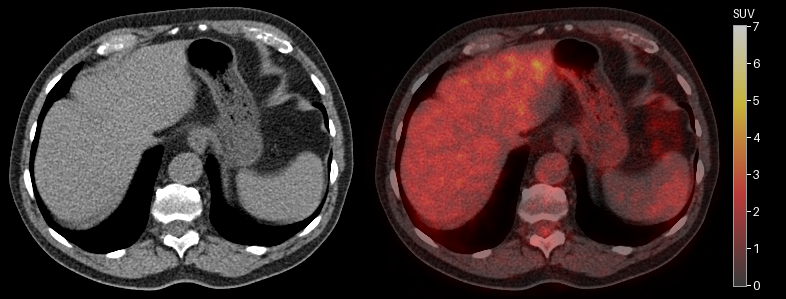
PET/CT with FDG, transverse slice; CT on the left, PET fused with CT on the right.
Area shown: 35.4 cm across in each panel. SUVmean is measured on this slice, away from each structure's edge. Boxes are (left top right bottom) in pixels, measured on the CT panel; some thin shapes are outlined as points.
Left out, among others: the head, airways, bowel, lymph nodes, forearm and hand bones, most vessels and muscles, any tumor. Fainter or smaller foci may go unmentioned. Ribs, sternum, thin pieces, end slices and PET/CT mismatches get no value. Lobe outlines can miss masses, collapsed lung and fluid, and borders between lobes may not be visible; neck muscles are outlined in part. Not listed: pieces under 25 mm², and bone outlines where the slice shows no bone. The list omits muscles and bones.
Level of the lung bases and upper abdomen.
Anatomy and uptake:
- Liver: (35 39 197 223); SUVmean 2.1
- Left lower lobe: outline 209,160 216,163 223,203 244,220 280,227 306,220 322,204 319,212 303,228 274,245 233,242 224,237 210,220 212,189 206,169 and (317 104 328 128); SUVmean 0.1
- Right lower lobe: outline 158,146 162,154 152,183 148,216 134,242 112,251 93,252 66,239 47,223 33,187 49,217 58,226 69,230 91,229 120,206 143,162 144,153 and outline 73,67 77,71 69,82 68,79 63,80 55,87 52,92 60,97 52,101 40,123 32,158 32,183 30,155 38,118 53,87; SUVmean 0.3
- Right middle lobe: (53 80 69 95)
- Spleen: (237 152 322 219); SUVmean 1.2
- Stomach: (187 36 262 165); SUVmean 1.0
- Aorta: (167 153 202 183); SUVmean 1.4
- Inferior vena cava: (141 132 160 145)